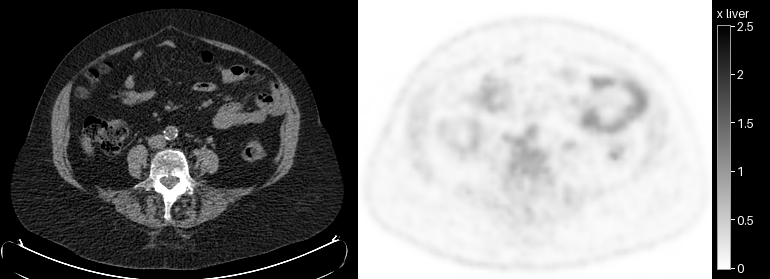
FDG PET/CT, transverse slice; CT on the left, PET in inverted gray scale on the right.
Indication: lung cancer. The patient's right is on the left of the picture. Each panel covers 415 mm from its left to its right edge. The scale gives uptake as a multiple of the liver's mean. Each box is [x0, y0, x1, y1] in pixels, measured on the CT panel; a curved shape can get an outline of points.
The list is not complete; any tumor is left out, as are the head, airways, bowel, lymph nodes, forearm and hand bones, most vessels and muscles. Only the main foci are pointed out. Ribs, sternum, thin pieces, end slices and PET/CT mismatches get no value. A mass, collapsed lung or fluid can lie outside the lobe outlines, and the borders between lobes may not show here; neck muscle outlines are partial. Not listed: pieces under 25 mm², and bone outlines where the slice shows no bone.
Abdomen.
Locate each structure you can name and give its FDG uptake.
Liver at [81, 138, 93, 154]. Aorta at [164, 126, 177, 139]. Inferior vena cava: [148, 135, 164, 148]. The left deep back muscles are at [175, 191, 225, 226], mean uptake 0.3 times the liver's. Right deep back muscles, [115, 193, 162, 226], mean uptake 0.3 times the liver's. Left psoas, [195, 149, 217, 173], mean uptake 0.2 times the liver's. Right psoas [128, 146, 147, 176]: mean uptake 0.3 times the liver's. Vertebra outline 167,150 181,153 188,175 195,182 204,184 196,184 180,193 169,208 169,218 165,217 166,207 160,192 152,186 149,189 135,186 149,177 156,155: mean uptake 0.7 times the liver's.